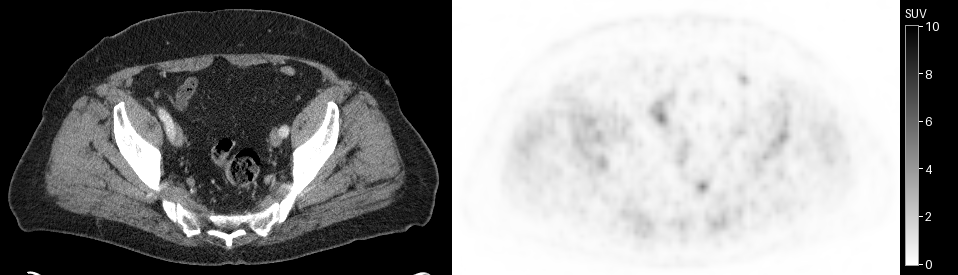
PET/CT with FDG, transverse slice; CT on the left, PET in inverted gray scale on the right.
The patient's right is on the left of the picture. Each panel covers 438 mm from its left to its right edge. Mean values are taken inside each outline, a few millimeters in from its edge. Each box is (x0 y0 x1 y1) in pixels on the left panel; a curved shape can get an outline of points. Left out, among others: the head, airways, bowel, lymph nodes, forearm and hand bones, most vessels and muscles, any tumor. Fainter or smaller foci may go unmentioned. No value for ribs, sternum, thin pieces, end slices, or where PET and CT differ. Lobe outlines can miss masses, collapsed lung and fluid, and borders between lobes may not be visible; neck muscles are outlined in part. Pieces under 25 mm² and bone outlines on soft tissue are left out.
Pelvic level.
| Structure | Location | Uptake |
|---|---|---|
| left external iliac artery | (280 124 288 137) | - |
| right external iliac artery | (157 107 173 138) | - |
| left external iliac vein | (269 129 282 146) | - |
| right iliac vein | (172 125 182 146) | - |
| left paraspinal muscles | (243 236 251 241) | - |
| left gluteus maximus | outline 383,185 393,190 393,197 384,205 315,226 291,237 275,237 288,222 315,207 361,195 | mean SUV 0.6 |
| right gluteus maximus | outline 52,178 136,202 173,222 181,232 182,240 169,240 122,221 61,205 52,191 | mean SUV 0.7 |
| left gluteus medius | outline 365,109 374,110 384,122 396,169 390,175 358,188 312,200 309,198 311,193 360,148 360,121 | mean SUV 0.9 |
| right gluteus medius | (52 113 117 186) | mean SUV 1.2 |
| left gluteus minimus | outline 349,105 361,109 356,141 348,154 326,172 323,168 325,162 342,140 343,113 | mean SUV 0.8 |
| right gluteus minimus | outline 95,105 105,110 111,141 130,165 136,180 121,174 95,148 91,117 | mean SUV 1.1 |
| left iliopsoas muscle | (291 84 344 143) | mean SUV 0.9 |
| right iliopsoas muscle | outline 109,90 127,93 154,116 161,129 157,143 148,143 141,137 123,104 109,100 106,94 | mean SUV 1.7 |
| left iliac bone | outline 329,102 338,107 338,135 333,151 301,192 294,196 287,215 280,221 280,202 288,197 294,184 294,152 319,131 | mean SUV 1.7 |
| right iliac bone | (114 104 159 189) and (163 201 174 217) | mean SUV 1.8 |
| sacrum | (208 204 277 245) and (175 207 199 235) | mean SUV 1.8 |
There is increased uptake at (207 114 211 121) (SUV up to 4.8 here).